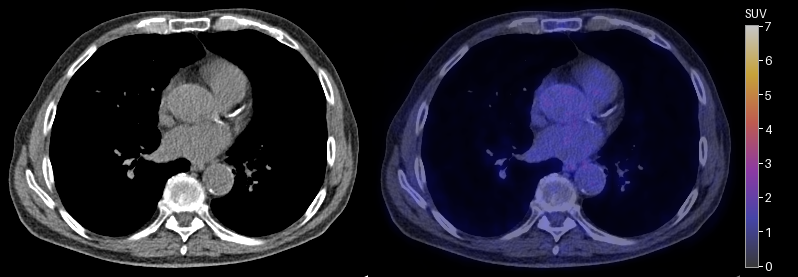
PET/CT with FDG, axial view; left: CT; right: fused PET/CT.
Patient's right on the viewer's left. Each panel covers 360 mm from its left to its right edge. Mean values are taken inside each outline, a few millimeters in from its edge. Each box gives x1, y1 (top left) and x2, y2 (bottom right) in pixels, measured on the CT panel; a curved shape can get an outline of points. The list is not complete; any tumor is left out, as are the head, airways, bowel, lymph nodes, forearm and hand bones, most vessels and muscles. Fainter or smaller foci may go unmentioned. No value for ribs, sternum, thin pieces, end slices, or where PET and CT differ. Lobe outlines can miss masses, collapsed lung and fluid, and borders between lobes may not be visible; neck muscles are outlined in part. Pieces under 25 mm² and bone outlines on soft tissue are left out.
Thoracic level.
The left lower lobe is at x1=211 y1=116 x2=326 y2=235, SUVmean 0.3. Right lower lobe x1=49 y1=127 x2=187 y2=235: SUVmean 0.4. The right middle lobe is at x1=53 y1=36 x2=176 y2=137, SUVmean 0.2. The left upper lobe is at x1=199 y1=30 x2=324 y2=144, SUVmean 0.2. Right upper lobe x1=136 y1=33 x2=202 y2=69: SUVmean 0.2. The left atrium is at x1=163 y1=122 x2=230 y2=160, SUVmean 1.3. Right atrium at x1=160 y1=81 x2=173 y2=106. The aorta is at x1=166 y1=84 x2=209 y2=120 and x1=202 y1=164 x2=233 y2=197, SUVmean 1.4. The junction of the right ventricular outflow tract and the main pulmonary artery is at x1=206 y1=61 x2=245 y2=106, SUVmean 1.1. The left deep back muscles are at x1=190 y1=232 x2=233 y2=254, SUVmean 0.7. Right deep back muscles, x1=140 y1=232 x2=179 y2=252, SUVmean 0.6. Right scapula at x1=26 y1=171 x2=50 y2=205. Sternum: x1=168 y1=17 x2=210 y2=31. The vertebrae (parts of three levels) are at x1=165 y1=193 x2=202 y2=212 and x1=168 y1=217 x2=176 y2=223 and x1=193 y1=219 x2=201 y2=223 and x1=165 y1=222 x2=202 y2=240 and x1=180 y1=245 x2=185 y2=252. Right ribs: x1=68 y1=47 x2=95 y2=77 and x1=43 y1=104 x2=55 y2=134 and x1=43 y1=158 x2=53 y2=189 and x1=134 y1=203 x2=166 y2=239 and x1=62 y1=212 x2=88 y2=238. The left ribs are at x1=271 y1=28 x2=298 y2=49 and x1=320 y1=71 x2=333 y2=104 and x1=327 y1=138 x2=333 y2=166 and x1=300 y1=190 x2=324 y2=224 and outline 206,207 209,217 224,229 243,238 259,241 242,243 221,237 203,219 202,212.